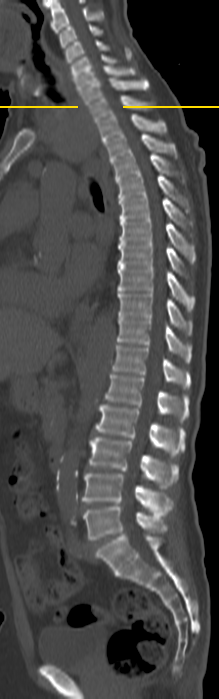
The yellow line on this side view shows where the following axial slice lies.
Level: T1.
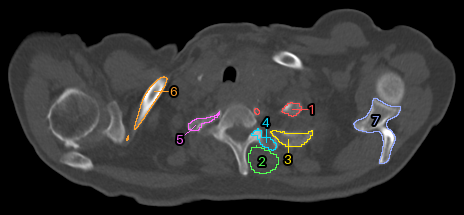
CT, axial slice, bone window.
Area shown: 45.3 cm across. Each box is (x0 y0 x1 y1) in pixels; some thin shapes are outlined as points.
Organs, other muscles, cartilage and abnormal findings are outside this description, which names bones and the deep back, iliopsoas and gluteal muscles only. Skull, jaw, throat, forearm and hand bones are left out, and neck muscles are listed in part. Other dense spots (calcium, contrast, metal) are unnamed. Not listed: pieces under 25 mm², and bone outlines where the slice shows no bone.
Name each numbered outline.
1: left 1st rib
2: left deep back muscles
3: left 2nd rib
4: T2 vertebra
5: right 1st rib
6: right clavicle
7: left scapula
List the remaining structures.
T1 vertebra: outline 236,105 246,106 256,120 250,127 233,124 224,131 236,142 243,142 250,134 256,136 244,153 247,163 244,175 240,173 236,154 227,142 197,132 202,126 210,128 216,125 225,111
Left clavicle: (272 51 303 70)
Left humerus: (374 71 404 105)
Right humerus: (47 87 99 148)
Right scapula: (91 104 125 144) and (61 144 92 170)
Right deep back muscles: (199 142 232 170)